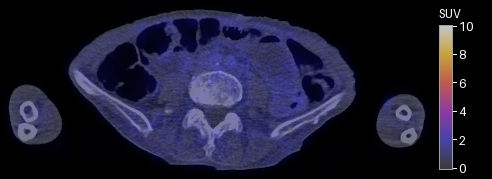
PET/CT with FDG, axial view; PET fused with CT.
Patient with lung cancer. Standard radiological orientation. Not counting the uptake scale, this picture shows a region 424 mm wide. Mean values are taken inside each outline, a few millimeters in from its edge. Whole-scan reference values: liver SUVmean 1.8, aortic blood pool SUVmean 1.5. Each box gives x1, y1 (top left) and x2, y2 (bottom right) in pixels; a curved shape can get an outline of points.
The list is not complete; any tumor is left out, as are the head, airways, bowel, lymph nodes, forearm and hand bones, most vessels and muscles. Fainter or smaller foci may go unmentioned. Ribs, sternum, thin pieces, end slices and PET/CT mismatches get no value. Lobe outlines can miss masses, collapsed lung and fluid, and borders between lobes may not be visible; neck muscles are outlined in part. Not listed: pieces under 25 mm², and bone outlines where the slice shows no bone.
Level of the iliac crests.
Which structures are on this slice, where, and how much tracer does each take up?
[{"structure": "left deep back muscles", "location": "x1=218 y1=132 x2=269 y2=165", "uptake": "SUVmean 0.9"}, {"structure": "right deep back muscles", "location": "x1=155 y1=121 x2=203 y2=161", "uptake": "SUVmean 0.9"}, {"structure": "left psoas", "location": "x1=248 y1=75 x2=267 y2=107", "uptake": "SUVmean 0.8"}, {"structure": "right psoas", "location": "x1=158 y1=69 x2=187 y2=100", "uptake": "SUVmean 0.9"}, {"structure": "left ilium", "location": "outline 341,92 343,94 337,104 315,122 308,120 283,136 271,137 271,132 285,121 318,108", "uptake": "SUVmean 1.0"}, {"structure": "right ilium", "location": "outline 73,71 83,74 111,97 140,111 152,130 142,133 109,100 88,93 76,82", "uptake": "SUVmean 1.1"}, {"structure": "vertebrae (parts of two levels)", "location": "x1=190 y1=71 x2=241 y2=105 and x1=182 y1=109 x2=201 y2=127 and x1=225 y1=112 x2=241 y2=131 and outline 195,115 200,115 211,129 225,118 234,121 234,128 214,137 214,150 209,156 204,150 208,142 207,135 202,134 195,125 190,125", "uptake": "SUVmean 1.2"}]